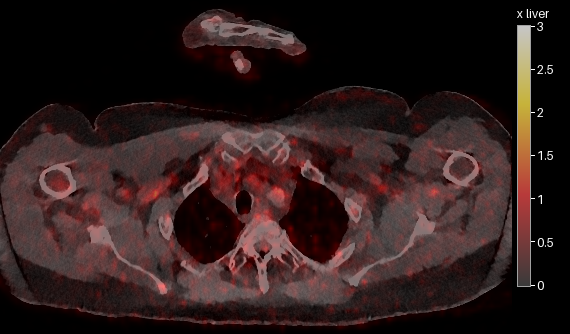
18F-FDG PET/CT, axial view; PET fused with CT.
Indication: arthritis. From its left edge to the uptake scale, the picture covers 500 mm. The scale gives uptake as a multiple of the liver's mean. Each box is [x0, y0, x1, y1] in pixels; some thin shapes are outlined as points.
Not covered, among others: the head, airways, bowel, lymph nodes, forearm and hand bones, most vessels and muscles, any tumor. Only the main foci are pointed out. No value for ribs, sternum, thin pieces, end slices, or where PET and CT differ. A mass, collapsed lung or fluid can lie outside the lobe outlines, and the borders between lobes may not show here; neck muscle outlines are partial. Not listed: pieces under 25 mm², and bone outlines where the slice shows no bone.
The slice passes through the thoracic inlet.
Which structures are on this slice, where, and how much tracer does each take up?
Upper lobe of the left lung [279, 176, 349, 261]: about 0.2 x liver. Upper lobe of the right lung [172, 182, 243, 263]: about 0.2 x liver. Left paraspinal muscles [268, 263, 299, 290]: about 0.2 x liver. The right paraspinal muscles are at [228, 263, 257, 292], about 0.3 x liver. Left clavicle at [275, 145, 287, 161]. The right clavicle is at [226, 153, 231, 160]. The left humerus is at [445, 150, 479, 184], about 0.3 x liver. The right humerus is at [38, 162, 74, 198], about 0.4 x liver. Left scapula, outline 421,215 435,224 430,235 416,238 401,257 371,267 357,286 351,283 351,279 365,267 398,256 410,243, about 0.3 x liver. Right scapula, outline 92,225 105,227 120,257 157,277 166,288 165,292 159,292 151,276 123,263 111,247 92,243 89,230, about 0.3 x liver. Sternum: [223, 130, 284, 153]. Vertebrae (parts of two levels) [242, 219, 277, 237] and outline 273,236 277,238 278,246 294,258 297,266 287,266 272,257 264,260 272,245 261,240 254,245 258,257 252,255 234,272 230,269 250,241 and [259, 268, 268, 292]: about 0.3 x liver. The right ribs are at outline 200,157 208,166 208,176 184,196 184,185 200,167 and [158, 216, 171, 238] and outline 240,238 243,241 242,246 236,250 231,261 228,260 227,265 220,269 200,275 180,264 180,260 188,260 197,265 216,262 232,252 238,246. Left ribs at [301, 160, 325, 184] and [345, 197, 360, 221] and [281, 233, 305, 261] and [329, 242, 354, 269] and [317, 264, 327, 270].